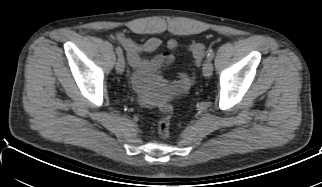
Axial CT, soft-tissue window.
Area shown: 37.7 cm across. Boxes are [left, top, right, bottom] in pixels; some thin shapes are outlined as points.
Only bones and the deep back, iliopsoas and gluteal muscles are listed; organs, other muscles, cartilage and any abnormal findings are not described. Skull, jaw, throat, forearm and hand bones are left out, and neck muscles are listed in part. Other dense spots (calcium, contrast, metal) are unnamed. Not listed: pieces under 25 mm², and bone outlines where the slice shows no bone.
The slice passes through the pelvis.
Structures:
- Left ilium: [219, 51, 260, 109]
- Right ilium: [64, 42, 102, 105]
- Sacrum: [125, 143, 190, 161]
- Left gluteus maximus: [190, 117, 296, 162]
- Right gluteus maximus: [27, 100, 124, 160]
- Left gluteus medius: [233, 61, 297, 123]
- Right gluteus medius: [26, 51, 61, 108]
- Left gluteus minimus: outline 270,57 279,63 268,85 250,103 241,106 265,60
- Right gluteus minimus: outline 50,45 60,52 83,100 69,96 61,86 48,57 47,48
- Left iliopsoas: [215, 36, 267, 68]
- Right iliopsoas: [58, 31, 113, 70]